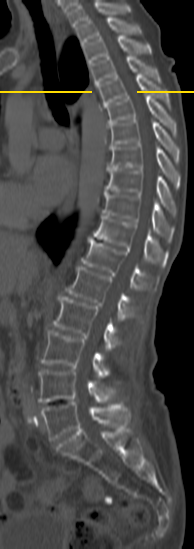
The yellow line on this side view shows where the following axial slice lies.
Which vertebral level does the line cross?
Level: T5.
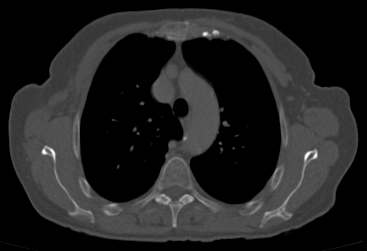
CT, axial slice, bone window.
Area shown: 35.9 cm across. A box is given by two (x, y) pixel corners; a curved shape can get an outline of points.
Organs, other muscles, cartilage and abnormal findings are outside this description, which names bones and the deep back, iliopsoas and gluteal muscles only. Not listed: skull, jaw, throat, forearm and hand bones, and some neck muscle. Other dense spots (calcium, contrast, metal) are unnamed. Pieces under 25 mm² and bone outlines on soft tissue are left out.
Labeled structures:
T5: (158, 156)-(191, 188) and outline (158, 196) (163, 200) (170, 200) (172, 203) (185, 200) (191, 196) (193, 196) (193, 200) (180, 207) (176, 215) (176, 225) (174, 226) (172, 225) (171, 207) (166, 203) (158, 202)
Part of T6: (160, 193)-(170, 199) and (180, 195)-(190, 200)
Left rib 3: (280, 109)-(287, 146)
Left rib 4: (271, 166)-(282, 191)
Left rib 5: (240, 201)-(262, 214)
Left rib 6: (191, 188)-(218, 211)
Right rib 3: (74, 116)-(79, 157)
Right rib 4: (80, 178)-(91, 197)
Right rib 5: (104, 204)-(122, 214)
Right rib 6: (141, 185)-(159, 204)
Sternum: (163, 23)-(191, 40)
Left scapula: outline (313, 149) (316, 149) (317, 156) (306, 165) (300, 185) (287, 202) (286, 210) (291, 215) (288, 218) (274, 216) (261, 225) (263, 214) (278, 207) (295, 188) (301, 176) (304, 154)
Right scapula: outline (46, 145) (55, 152) (55, 167) (59, 180) (81, 208) (92, 212) (93, 220) (84, 214) (70, 213) (74, 205) (56, 179) (52, 158) (42, 153)
Left paraspinal muscles: (180, 206)-(210, 223)
Right paraspinal muscles: (141, 207)-(170, 225)